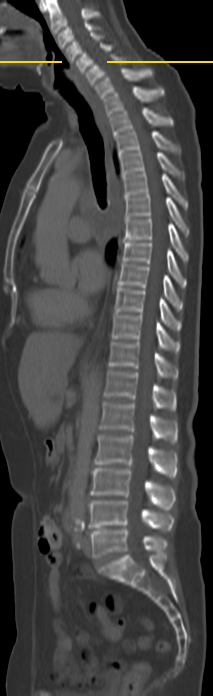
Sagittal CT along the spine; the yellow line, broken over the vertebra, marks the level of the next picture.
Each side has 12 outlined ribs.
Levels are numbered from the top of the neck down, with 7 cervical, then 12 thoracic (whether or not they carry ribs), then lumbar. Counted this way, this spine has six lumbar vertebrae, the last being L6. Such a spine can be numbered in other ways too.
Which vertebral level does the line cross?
Level: C5.
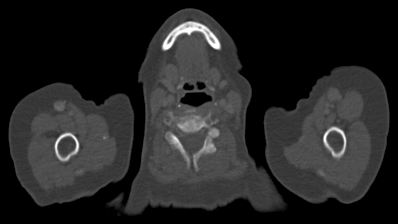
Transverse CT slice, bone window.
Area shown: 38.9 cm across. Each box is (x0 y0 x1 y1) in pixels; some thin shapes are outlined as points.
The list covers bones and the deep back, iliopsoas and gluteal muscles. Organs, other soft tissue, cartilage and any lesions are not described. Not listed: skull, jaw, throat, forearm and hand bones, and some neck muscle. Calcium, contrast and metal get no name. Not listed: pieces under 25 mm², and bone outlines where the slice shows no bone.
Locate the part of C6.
At (192 135 214 168) and (165 131 190 168).
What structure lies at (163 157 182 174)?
Right deep back muscles (part).
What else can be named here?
Left deep back muscles (part): (202 157 222 176)
Left humerus: (323 125 346 159)
C5 vertebra: (165 112 218 131) and (208 128 218 136)
Right humerus: (54 131 78 162)